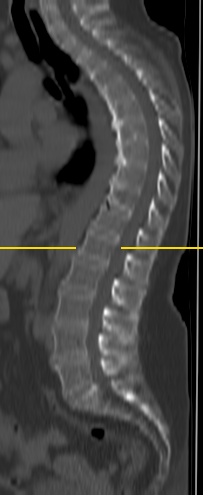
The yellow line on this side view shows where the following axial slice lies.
The line crosses the L1 vertebral body.
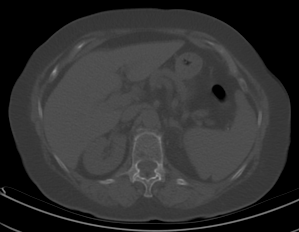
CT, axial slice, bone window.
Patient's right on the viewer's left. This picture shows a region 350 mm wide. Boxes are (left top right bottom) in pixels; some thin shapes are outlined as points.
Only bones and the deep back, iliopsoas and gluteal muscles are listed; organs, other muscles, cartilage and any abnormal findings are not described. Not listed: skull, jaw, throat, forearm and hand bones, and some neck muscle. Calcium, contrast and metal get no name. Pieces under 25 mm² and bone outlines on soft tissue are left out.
The part of T12 is at outline 156,174 160,177 160,180 155,181 151,185 151,196 145,196 146,188 144,184 135,180 135,177 138,175 148,179 154,177. L1 vertebra at (126 129 164 181). The left 10th rib is at (257 112 262 125). The left 11th rib is at (232 165 245 178). Left 12th rib at (175 179 187 184). Right 9th rib at (50 67 56 78). Right 10th rib: (38 102 41 116). Right 11th rib at (54 155 66 170). Right 12th rib: (99 179 114 183). Left deep back muscles: (154 180 209 205). The right deep back muscles are at (86 180 141 204).